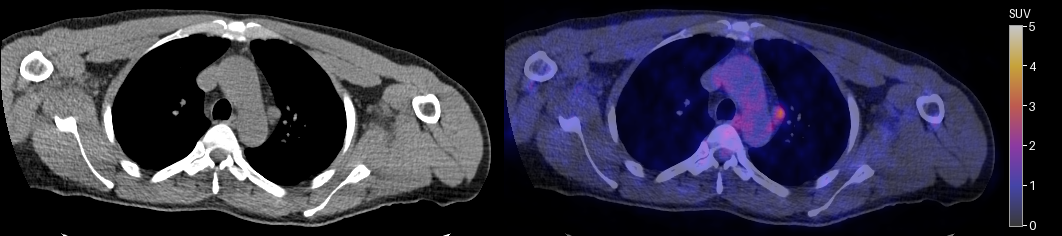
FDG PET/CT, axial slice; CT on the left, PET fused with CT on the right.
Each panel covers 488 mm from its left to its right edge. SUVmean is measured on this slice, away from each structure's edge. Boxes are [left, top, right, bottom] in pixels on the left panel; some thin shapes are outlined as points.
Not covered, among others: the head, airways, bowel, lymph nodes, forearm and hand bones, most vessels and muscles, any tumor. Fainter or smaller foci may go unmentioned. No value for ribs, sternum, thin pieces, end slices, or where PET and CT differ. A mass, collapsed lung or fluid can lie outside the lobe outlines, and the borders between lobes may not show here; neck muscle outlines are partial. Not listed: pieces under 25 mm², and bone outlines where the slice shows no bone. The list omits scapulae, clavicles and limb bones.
Thoracic level.
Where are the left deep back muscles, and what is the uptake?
At [220, 172, 250, 199]; SUVmean 0.5.
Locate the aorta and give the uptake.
At [220, 56, 267, 146]; SUVmean 1.2.
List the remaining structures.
Right upper lobe: [112, 35, 227, 168]; SUVmean 0.4
Sternum: [221, 22, 252, 40]
Left lower lobe: [246, 149, 316, 183]; SUVmean 0.4
Vertebrae (parts of two levels): [202, 125, 237, 151] and [186, 151, 212, 174] and [219, 157, 244, 179] and [212, 172, 217, 193]
Left ribs: [343, 98, 353, 152] and outline 237,149 243,160 266,180 282,189 282,194 274,194 247,176 235,161 234,152 and [311, 170, 333, 188]
Right deep back muscles: [180, 170, 210, 194]; SUVmean 0.5
Left upper lobe: [251, 41, 345, 171]; SUVmean 0.4
Right ribs: [147, 30, 183, 51] and [104, 109, 113, 142] and outline 199,142 203,146 200,156 184,169 163,179 154,180 158,172 188,156 and [123, 161, 139, 176]